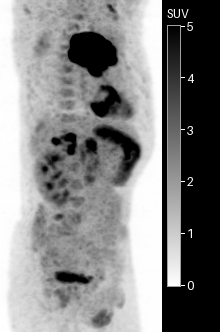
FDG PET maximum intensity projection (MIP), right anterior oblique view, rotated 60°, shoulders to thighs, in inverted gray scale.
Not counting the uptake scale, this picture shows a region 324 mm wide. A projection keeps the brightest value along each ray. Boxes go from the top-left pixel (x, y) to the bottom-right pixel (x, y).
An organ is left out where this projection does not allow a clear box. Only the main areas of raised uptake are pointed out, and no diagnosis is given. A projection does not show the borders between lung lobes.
The heart is at (78, 68) to (138, 123), peak above the display maximum of SUV 5. Stomach with its contents, (84, 122) to (142, 186), peak above the display maximum of SUV 5. The left kidney is at (73, 139) to (107, 189), peak above the display maximum of SUV 5. The right kidney is at (33, 143) to (77, 213), peak above the display maximum of SUV 5. The bladder is at (50, 265) to (99, 290), peak above the display maximum of SUV 5.
An area of increased uptake lies in the chest, near the midline, covering (67, 25) to (119, 77); peak above the display maximum of SUV 5. Focal uptake in the chest, right of the midline, at (50, 131) to (77, 155): peak above the display maximum of SUV 5. There is a focus of increased uptake in the lower neck, left of the midline (SUV up to 4.5 here), at (105, 3) to (117, 14). Focal uptake at the level of the chest, 14 cm right of the midline, at (37, 38) to (46, 48): SUV up to 3.2 here.